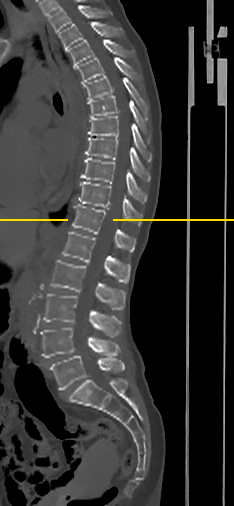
The yellow line on this side view shows where the following axial slice lies.
Level: T12.
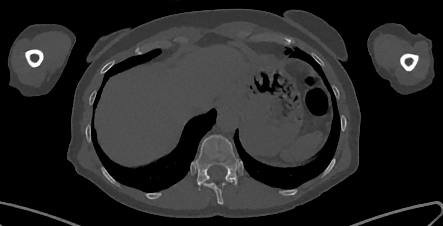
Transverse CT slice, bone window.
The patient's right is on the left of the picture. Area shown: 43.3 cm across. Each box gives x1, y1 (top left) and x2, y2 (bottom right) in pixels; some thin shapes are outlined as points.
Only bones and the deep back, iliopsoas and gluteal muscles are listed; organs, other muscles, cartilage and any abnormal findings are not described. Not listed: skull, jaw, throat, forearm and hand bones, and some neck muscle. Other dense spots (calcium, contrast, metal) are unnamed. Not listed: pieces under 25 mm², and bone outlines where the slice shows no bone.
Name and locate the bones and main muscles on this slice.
[{"structure": "part of T11", "location": "x1=217 y1=190 x2=222 y2=204"}, {"structure": "T12", "location": "x1=195 y1=135 x2=239 y2=189"}, {"structure": "left rib 6", "location": "x1=286 y1=38 x2=293 y2=44"}, {"structure": "left rib 7", "location": "x1=313 y1=54 x2=324 y2=65"}, {"structure": "left rib 8", "location": "x1=333 y1=86 x2=339 y2=98"}, {"structure": "left rib 9", "location": "x1=340 y1=116 x2=346 y2=132"}, {"structure": "left rib 10", "location": "x1=320 y1=159 x2=335 y2=178"}, {"structure": "left rib 11", "location": "x1=279 y1=189 x2=296 y2=195"}, {"structure": "left rib 12", "location": "x1=238 y1=162 x2=242 y2=172"}, {"structure": "right rib 6", "location": "x1=134 y1=48 x2=141 y2=53"}, {"structure": "right rib 7", "location": "x1=100 y1=62 x2=113 y2=73"}, {"structure": "right rib 8", "location": "x1=90 y1=91 x2=96 y2=105"}, {"structure": "right rib 9", "location": "x1=85 y1=125 x2=90 y2=142"}, {"structure": "right rib 10", "location": "x1=102 y1=168 x2=121 y2=187"}, {"structure": "right rib 11", "location": "x1=147 y1=193 x2=161 y2=198"}, {"structure": "right rib 12", "location": "x1=191 y1=163 x2=196 y2=172"}, {"structure": "left humerus", "location": "x1=401 y1=53 x2=419 y2=71"}, {"structure": "right humerus", "location": "x1=25 y1=49 x2=44 y2=66"}, {"structure": "left paraspinal muscles", "location": "x1=225 y1=183 x2=278 y2=207"}, {"structure": "right paraspinal muscles", "location": "x1=165 y1=183 x2=213 y2=205"}]